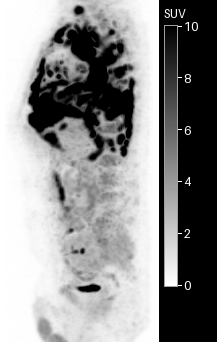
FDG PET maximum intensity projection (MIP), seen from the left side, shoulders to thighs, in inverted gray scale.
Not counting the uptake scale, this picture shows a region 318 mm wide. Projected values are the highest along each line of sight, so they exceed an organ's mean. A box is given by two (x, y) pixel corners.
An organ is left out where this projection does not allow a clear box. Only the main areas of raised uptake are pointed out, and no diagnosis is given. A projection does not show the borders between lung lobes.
[{"structure": "urinary bladder", "location": "(62, 269)-(102, 294)", "uptake": "peak above SUV 10, the top of the scale"}, {"structure": "kidney region", "location": "(82, 146)-(120, 210)", "uptake": "peak SUV 5.3 in this picture"}]
Increased uptake at the levels from the chest down to the abdomen covers (26, 4)-(136, 158) (peak above SUV 10, the top of the scale). Focal uptake at the level of the region below the hip bones, at (53, 334)-(65, 341): peak SUV 4.9 in this picture. A focus of increased uptake lies at the level of the region below the hip bones, at (39, 322)-(50, 335); peak SUV 4.4 in this picture.
Further increased uptake at (73, 181)-(100, 213), (51, 170)-(66, 206), (61, 199)-(74, 221), (69, 247)-(86, 254), (67, 217)-(80, 228) and (83, 211)-(94, 222) (highest among them: peak above SUV 10, the top of the scale) lies outside the named organs, though on this projection it may overlap them.